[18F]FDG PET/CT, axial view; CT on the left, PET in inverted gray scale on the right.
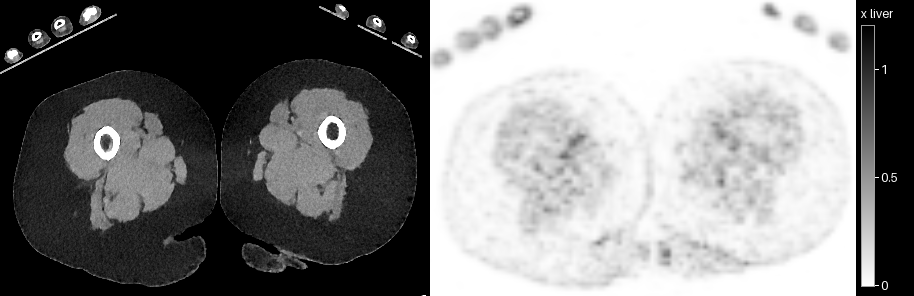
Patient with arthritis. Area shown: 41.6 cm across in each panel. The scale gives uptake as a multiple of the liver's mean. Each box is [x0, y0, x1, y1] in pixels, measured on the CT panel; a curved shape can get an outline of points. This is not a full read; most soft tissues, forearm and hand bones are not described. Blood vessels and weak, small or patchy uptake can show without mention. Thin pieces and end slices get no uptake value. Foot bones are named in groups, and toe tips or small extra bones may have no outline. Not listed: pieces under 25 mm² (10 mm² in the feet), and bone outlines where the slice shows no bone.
The slice passes through the thighs.
Outlined structures:
Left femur: [319, 114, 345, 149]; mean uptake 0.1 times the liver's
Right femur: [93, 125, 120, 159]; mean uptake 0.2 times the liver's